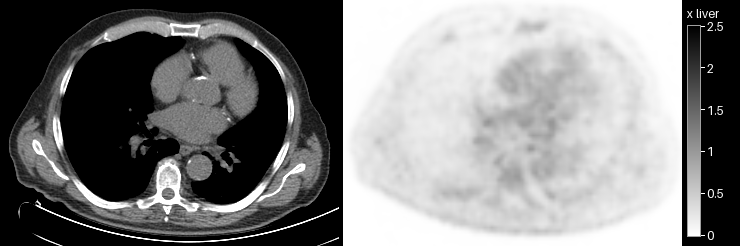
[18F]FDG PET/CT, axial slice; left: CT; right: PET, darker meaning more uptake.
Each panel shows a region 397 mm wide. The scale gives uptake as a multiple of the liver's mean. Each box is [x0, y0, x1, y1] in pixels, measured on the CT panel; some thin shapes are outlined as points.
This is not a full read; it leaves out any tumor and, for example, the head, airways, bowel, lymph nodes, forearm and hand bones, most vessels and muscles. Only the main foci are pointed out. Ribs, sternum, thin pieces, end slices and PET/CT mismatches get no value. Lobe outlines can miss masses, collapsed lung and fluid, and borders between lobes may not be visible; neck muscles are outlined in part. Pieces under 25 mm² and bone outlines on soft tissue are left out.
Thoracic level.
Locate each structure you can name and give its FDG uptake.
Anatomy and uptake:
- Left lower lobe: [191, 139, 263, 203]; mean uptake 0.4 times the liver's
- Right lower lobe: [63, 122, 177, 199]; mean uptake 0.4 times the liver's
- Right middle lobe: [62, 32, 181, 135]; mean uptake 0.2 times the liver's
- Left upper lobe: [221, 39, 286, 172]; mean uptake 0.3 times the liver's
- Myocardium: [224, 77, 255, 112]
- Left atrium: [166, 103, 223, 139]; mean uptake 0.8 times the liver's
- Right atrium: [152, 58, 188, 101]; mean uptake 0.8 times the liver's
- Right ventricle: [186, 45, 243, 86]; mean uptake 0.6 times the liver's
- Aorta: [186, 154, 212, 180] and [185, 78, 208, 100]; mean uptake 0.8 times the liver's
- Left deep back muscles: [171, 207, 204, 223]; mean uptake 0.5 times the liver's
- Right deep back muscles: [129, 205, 162, 220]; mean uptake 0.4 times the liver's
- Left scapula: outline 299,164 304,165 304,168 301,171 289,174 277,192 258,200 260,196 274,192 281,185 284,176
- Right scapula: outline 34,140 40,144 45,155 68,179 61,177 55,171 51,163 42,154 35,151 33,147
- Sternum: [169, 23, 199, 36]
- Vertebrae (parts of two levels): outline 167,163 175,166 179,172 179,196 190,202 195,210 189,211 178,203 166,204 159,201 145,208 139,207 145,199 157,192 158,170 and [163, 206, 170, 213]; mean uptake 0.9 times the liver's
- Right ribs: [93, 41, 99, 44] and [60, 69, 71, 94] and [54, 119, 62, 150] and outline 78,183 103,201 128,204 138,199 143,200 137,205 134,203 119,208 100,206 84,195 77,186
- Left ribs: [259, 48, 283, 77] and [288, 98, 292, 123] and [273, 144, 287, 171] and outline 258,187 261,187 260,192 247,205 232,211 204,209 193,203 195,201 211,206 229,206 243,200